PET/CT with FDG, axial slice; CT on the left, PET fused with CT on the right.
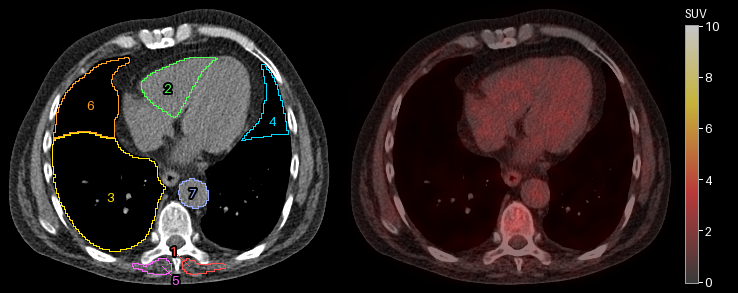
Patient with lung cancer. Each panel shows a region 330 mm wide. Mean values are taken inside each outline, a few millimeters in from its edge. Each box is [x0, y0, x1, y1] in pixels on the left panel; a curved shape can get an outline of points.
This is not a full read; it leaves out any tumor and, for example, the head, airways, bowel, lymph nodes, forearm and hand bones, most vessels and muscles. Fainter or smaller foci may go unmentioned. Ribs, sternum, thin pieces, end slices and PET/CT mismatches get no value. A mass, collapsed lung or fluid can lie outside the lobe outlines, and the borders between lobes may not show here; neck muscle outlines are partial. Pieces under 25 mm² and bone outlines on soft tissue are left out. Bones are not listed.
Chest.
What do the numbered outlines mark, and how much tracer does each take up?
1: left deep back muscles, SUVmean 0.9
2: right ventricle, SUVmean 1.5
3: right lower lobe, SUVmean 0.5
4: left upper lobe, SUVmean 0.5
5: right deep back muscles, SUVmean 0.8
6: right middle lobe, SUVmean 0.4
7: aorta, SUVmean 1.7
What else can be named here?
Left lower lobe: [202, 135, 289, 249]; SUVmean 0.5
Myocardium: outline 221,57 235,58 248,70 251,105 245,128 235,142 225,151 210,152 207,147 225,137 238,116 244,92 241,72 231,63 224,63 214,70 200,102 186,121 185,131 179,123 179,113 202,72; SUVmean 1.1
Left atrium: [170, 133, 205, 163]; SUVmean 1.5
Right atrium: [122, 93, 174, 151]; SUVmean 1.6
Left ventricle: [186, 64, 243, 148]; SUVmean 1.8